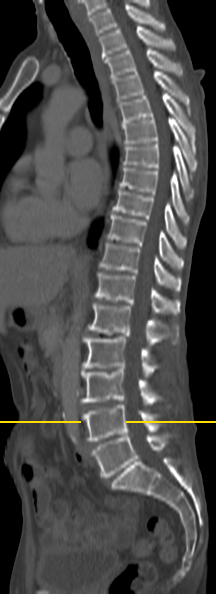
The yellow line on this side view shows where the following axial slice lies.
Level: L4.
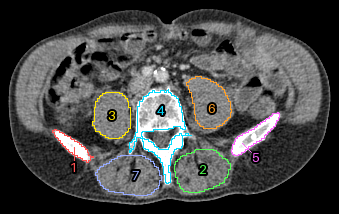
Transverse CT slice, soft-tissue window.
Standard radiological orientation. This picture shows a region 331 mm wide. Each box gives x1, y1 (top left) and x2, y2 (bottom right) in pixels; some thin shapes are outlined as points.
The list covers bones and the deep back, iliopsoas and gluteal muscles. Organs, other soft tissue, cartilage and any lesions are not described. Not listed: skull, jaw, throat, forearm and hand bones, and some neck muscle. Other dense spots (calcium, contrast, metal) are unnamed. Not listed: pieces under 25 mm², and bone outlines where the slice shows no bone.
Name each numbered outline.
1: right ilium
2: left deep back muscles
3: right psoas
4: L4 vertebra
5: left ilium
6: left psoas
7: right deep back muscles